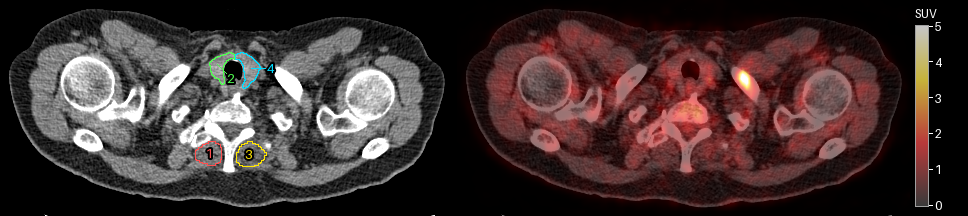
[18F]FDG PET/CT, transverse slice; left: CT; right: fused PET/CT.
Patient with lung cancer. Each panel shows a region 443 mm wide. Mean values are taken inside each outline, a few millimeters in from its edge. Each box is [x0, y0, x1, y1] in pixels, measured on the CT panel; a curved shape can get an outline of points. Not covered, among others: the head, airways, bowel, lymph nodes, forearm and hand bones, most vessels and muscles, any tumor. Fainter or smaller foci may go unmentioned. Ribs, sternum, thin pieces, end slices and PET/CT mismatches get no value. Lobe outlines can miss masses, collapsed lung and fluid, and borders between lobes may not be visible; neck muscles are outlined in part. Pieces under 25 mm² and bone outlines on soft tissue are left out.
Lower neck and top of the chest.
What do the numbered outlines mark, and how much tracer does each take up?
1: right deep back muscles, SUVmean about 0.7
2: right thyroid lobe, SUVmean about 1.0
3: left deep back muscles, SUVmean about 0.8
4: left thyroid lobe, SUVmean about 1.3
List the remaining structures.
Left clavicle: [275, 68, 302, 104]
Right clavicle: [157, 65, 188, 108]; SUVmean about 0.8
Left humerus: [344, 69, 394, 123]; SUVmean about 0.4
Right humerus: [61, 56, 114, 115]; SUVmean about 0.4
Left scapula: [317, 106, 367, 135] and [363, 138, 389, 157]; SUVmean about 0.7
Right scapula: [95, 88, 143, 122] and [73, 129, 101, 150]; SUVmean about 0.8
Vertebrae (parts of two levels): [212, 99, 249, 123] and [192, 123, 221, 146] and outline 250,130 254,130 254,134 239,142 232,153 234,171 224,171 224,146 213,133 223,133 225,140 232,141 242,132; SUVmean about 2.0
Right ribs: [173, 107, 189, 122] and [181, 114, 207, 142]
Left rib: [270, 113, 291, 130]
A focus of increased uptake lies in the left clavicle, at [283, 73, 291, 85]; peak over SUV 5, where the scale ends.